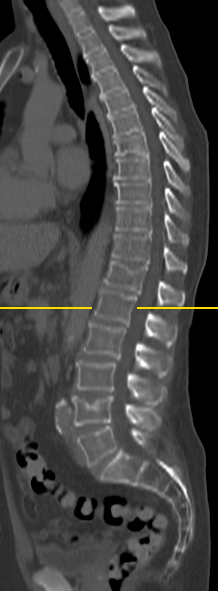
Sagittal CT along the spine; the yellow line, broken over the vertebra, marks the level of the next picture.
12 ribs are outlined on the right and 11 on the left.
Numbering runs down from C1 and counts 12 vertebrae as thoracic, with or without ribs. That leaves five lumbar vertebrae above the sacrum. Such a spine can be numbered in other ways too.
Level: L1.
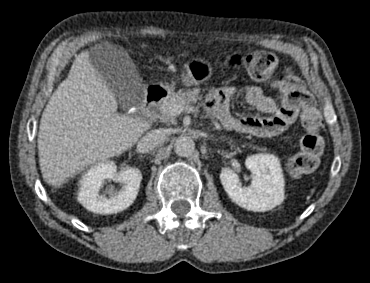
Transverse CT slice, soft-tissue window.
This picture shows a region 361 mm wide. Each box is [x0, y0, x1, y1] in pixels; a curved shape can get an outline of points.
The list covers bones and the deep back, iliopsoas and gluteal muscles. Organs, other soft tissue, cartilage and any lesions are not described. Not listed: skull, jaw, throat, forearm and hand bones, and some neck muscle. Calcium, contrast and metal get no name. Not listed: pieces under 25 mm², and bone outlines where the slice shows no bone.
The part of T12 is at [168, 222, 178, 228] and [187, 220, 193, 227]. The L1 vertebra is at outline 181,162 192,166 200,177 198,207 205,212 218,212 220,216 210,216 204,220 203,227 199,227 187,214 191,203 179,197 170,202 170,211 175,216 169,219 161,233 161,226 155,219 144,219 160,212 164,205 158,190 161,172 167,166. Left 10th rib at [331, 155, 340, 173]. Left 11th rib at [301, 205, 314, 218]. Right 9th rib at [27, 117, 35, 139]. The right 10th rib is at [36, 180, 46, 199]. Right 11th rib: [71, 219, 87, 230]. The left deep back muscles are at [193, 219, 266, 259]. Right deep back muscles: [99, 226, 175, 259]. The left psoas is at [204, 175, 220, 207]. The right psoas is at [147, 185, 155, 210].